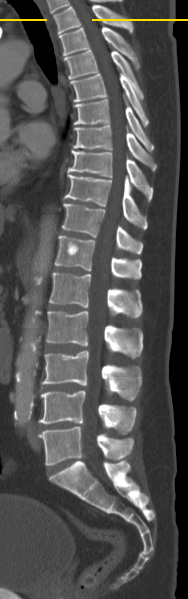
Sagittal CT along the spine; the yellow line, broken over the vertebra, marks the level of the next picture.
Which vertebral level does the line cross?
The slice is at T3.
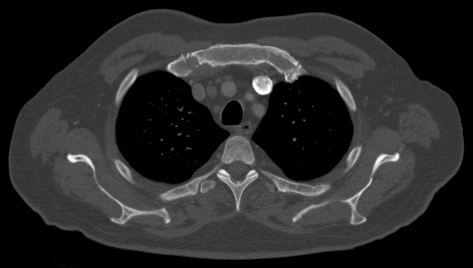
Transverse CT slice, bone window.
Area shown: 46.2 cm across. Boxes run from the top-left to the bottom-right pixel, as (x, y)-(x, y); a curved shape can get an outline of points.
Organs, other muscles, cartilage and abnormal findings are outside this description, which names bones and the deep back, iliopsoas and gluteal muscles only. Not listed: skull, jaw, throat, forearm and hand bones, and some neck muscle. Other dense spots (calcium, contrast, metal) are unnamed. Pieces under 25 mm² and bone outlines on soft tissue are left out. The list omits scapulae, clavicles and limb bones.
| Structure | Location |
|---|---|
| T3 vertebra | (220, 135)-(253, 164) and outline (256, 172) (258, 176) (242, 189) (237, 211) (233, 191) (217, 174) (229, 177) (231, 182) (239, 183) |
| part of T4 | (200, 180)-(215, 193) and (219, 169)-(229, 176) and (265, 183)-(273, 191) and (247, 169)-(255, 176) |
| left 1st rib | (277, 48)-(304, 81) |
| left 2nd rib | (334, 77)-(355, 108) |
| left 3rd rib | (345, 145)-(361, 171) |
| left 4th rib | outline (263, 171) (294, 183) (311, 186) (329, 183) (330, 187) (323, 193) (312, 196) (282, 191) |
| right 1st rib | (168, 54)-(187, 74) |
| right 2nd rib | (116, 68)-(138, 101) |
| right 3rd rib | (114, 159)-(132, 182) |
| right 4th rib | outline (218, 165) (215, 171) (200, 183) (193, 195) (180, 196) (169, 201) (160, 198) (163, 192) (185, 185) (211, 172) |
| sternum | (197, 43)-(268, 66) |
| left deep back muscles | (245, 185)-(276, 211) |
| right deep back muscles | (197, 185)-(232, 211) |